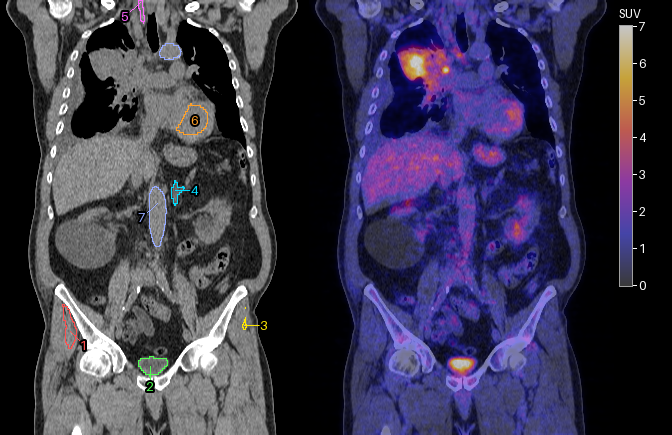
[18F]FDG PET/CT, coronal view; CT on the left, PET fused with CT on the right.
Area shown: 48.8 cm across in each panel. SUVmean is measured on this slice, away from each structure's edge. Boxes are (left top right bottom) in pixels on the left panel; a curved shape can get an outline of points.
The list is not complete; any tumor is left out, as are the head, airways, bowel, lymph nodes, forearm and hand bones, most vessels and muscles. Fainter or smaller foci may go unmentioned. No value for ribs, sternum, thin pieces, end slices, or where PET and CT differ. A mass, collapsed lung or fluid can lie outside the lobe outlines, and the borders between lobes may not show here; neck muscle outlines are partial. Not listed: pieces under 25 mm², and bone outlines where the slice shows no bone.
The plane lies in the middle of the trunk.
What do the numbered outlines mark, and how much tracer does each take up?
1: right gluteus minimus, mean SUV 1.2
2: bladder, peak above the display maximum of SUV 7
3: left gluteus medius
4: left adrenal
5: right lobe of the thyroid
6: left ventricle, mean SUV 2.3
7: aorta, mean SUV 1.7
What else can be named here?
Right adrenal: (127 189 132 194)
Left kidney: (195 199 230 243); mean SUV 2.2
Right kidney: (75 206 116 246)
Liver: (52 135 136 215) and (141 152 154 181); mean SUV 2.4
Upper lobe of the left lung: (176 22 240 130); mean SUV 0.5
Pancreas: (204 163 230 173)
Stomach with its contents: (165 146 196 166); mean SUV 2.6; in or next to it: SUV up to 4.3 here
Left lobe of the thyroid: (156 0 163 25); mean SUV 1.4
Heart muscle: outline 197,97 205,99 213,105 215,111 214,126 210,134 203,140 180,140 176,136 176,131 183,135 197,135 207,126 208,112 206,109 200,104 192,104 192,99; mean SUV 2.0
Left atrium: (145 92 189 128); mean SUV 1.6
Right atrium: (143 116 156 128); mean SUV 1.5
Left iliac artery: outline 156,268 162,270 168,288 177,296 177,301 171,301 157,284; mean SUV 1.8
Right iliac artery: outline 138,285 139,291 134,301 130,304 128,310 123,313 121,321 119,325 117,325 117,321 129,294; mean SUV 1.7
Left common iliac vein: (143 272 153 284)
Left external iliac vein: (183 328 191 342)
Right common iliac vein: (131 272 142 288); mean SUV 1.4
Right external iliac vein: (115 326 121 338)
IVC: (131 122 156 188) and (137 261 142 265); mean SUV 1.9
Portal or splenic vein: (190 169 195 179)
Pulmonary artery: (129 64 183 87); mean SUV 1.5
Right gluteus medius: (49 307 62 348); mean SUV 1.0
Left gluteus minimus: (229 306 244 344); mean SUV 0.9
Left iliopsoas muscle: outline 178,276 182,277 191,289 198,317 203,317 210,309 220,304 231,292 228,305 203,336 194,338 185,323 178,303 178,289 176,288 176,277 and (213 360 229 385); mean SUV 1.0
Right iliopsoas muscle: outline 120,264 125,264 126,266 125,297 111,336 106,336 99,331 92,321 86,318 73,298 76,298 84,306 91,307 96,313 103,315 108,301 110,281 and (79 379 93 393); mean SUV 1.0
Left pelvic bone: outline 239,285 243,285 246,293 231,309 224,335 216,346 210,346 205,349 195,368 184,370 179,366 170,375 166,385 159,391 155,387 155,377 162,375 175,364 178,356 192,341 203,339 209,335 221,313 229,305 232,294; mean SUV 1.6
Right iliac bone and acetabulum: outline 59,283 62,283 72,301 85,318 93,324 95,329 103,336 111,339 113,343 116,343 130,366 123,368 120,372 113,372 111,359 109,361 107,356 100,351 90,351 86,348 84,337 77,327 70,307 65,305 65,302 54,291; mean SUV 1.6
Right pubis: (137 375 152 391); mean SUV 1.9
Left clavicle: (185 2 198 12)
Right clavicle: (101 0 113 8); mean SUV 0.6
Left femur: (200 351 216 370); mean SUV 0.8
Right femur: (79 349 109 376) and (71 426 81 434); mean SUV 0.7
Left humerus: (240 0 254 10)
Right humerus: (48 0 70 18); mean SUV 0.9
Right ribs: (99 19 112 27) and (82 32 90 36) and (71 51 76 59) and (68 67 72 78) and (63 88 69 96) and (59 105 65 113) and (56 122 62 134) and (51 146 55 156) and (47 172 50 181) and (48 206 52 216)
Left ribs: (187 19 199 27) and (209 28 217 36) and (223 45 229 51) and (229 60 234 70) and (232 79 238 89) and (237 97 242 108) and (240 118 247 132) and (247 146 252 156) and (251 174 254 185) and (251 206 256 211)
Increased uptake in or close to the left kidney lies at (206 225 209 228); SUV up to 4.5 here.
Increased uptake in the chest, right of the midline covers (91 47 140 91) (peak above the display maximum of SUV 7). Focal uptake in the chest, near the midline, at (147 52 153 57): SUV up to 4.6 here. Focal uptake in the chest, right of the midline, at (118 96 121 100): SUV up to 3.8 here.